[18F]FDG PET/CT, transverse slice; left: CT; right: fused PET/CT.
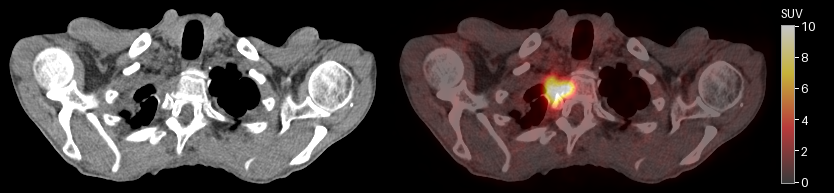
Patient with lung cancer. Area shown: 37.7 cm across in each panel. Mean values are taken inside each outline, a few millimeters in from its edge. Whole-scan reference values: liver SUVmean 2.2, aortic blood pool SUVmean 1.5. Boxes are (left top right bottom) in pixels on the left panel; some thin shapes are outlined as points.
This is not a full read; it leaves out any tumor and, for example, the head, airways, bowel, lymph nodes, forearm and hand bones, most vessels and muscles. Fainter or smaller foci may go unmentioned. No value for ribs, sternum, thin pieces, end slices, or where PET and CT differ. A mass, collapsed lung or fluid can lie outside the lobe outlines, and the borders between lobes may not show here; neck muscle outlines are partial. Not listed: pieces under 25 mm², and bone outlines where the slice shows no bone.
Level of the thoracic inlet.
Outlined structures:
Left upper lobe: (215 69 243 109)
Right upper lobe: (124 91 151 126)
Left thyroid lobe: (204 26 217 45)
Right thyroid lobe: (170 22 184 45)
Left deep back muscles: (188 129 214 152); SUVmean 0.7
Right deep back muscles: (151 132 176 157); SUVmean 0.9
Left clavicle: (237 38 258 61); SUVmean 0.7
Right clavicle: (129 33 150 58); SUVmean 0.8
Left humerus: (308 61 353 112); SUVmean 0.5
Right humerus: (34 47 73 89); SUVmean 0.5
Left scapula: (281 96 331 130) and outline 316,125 326,129 325,135 305,161 289,164 309,143; SUVmean 0.7
Right scapula: outline 73,79 83,94 97,94 99,97 96,118 120,153 114,169 115,153 108,148 84,112 75,111 70,117 72,140 81,158 74,159 64,151 67,137 58,117 62,106 46,92 61,88; SUVmean 0.8
Vertebrae (parts of four levels): (185 69 207 77) and (172 76 207 102) and (172 101 184 115) and outline 194,104 201,104 201,112 210,122 192,131 182,143 166,120 174,118 180,126 188,126 194,119 and (151 130 165 143) and (177 140 182 152); SUVmean 1.6
Right ribs: (123 63 139 74) and (106 90 118 102) and (162 95 171 108) and (105 115 121 125) and (129 127 157 140)
Left ribs: (249 70 264 83) and (263 98 273 109) and (204 100 223 119) and (243 123 265 132)
There is a focus of increased uptake in the lower neck or upper chest, right of the midline, next to the spine (peak above SUV 10, the top of the scale), at (151 73 185 110).